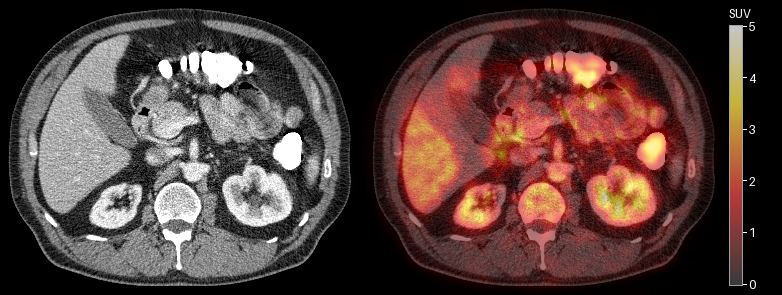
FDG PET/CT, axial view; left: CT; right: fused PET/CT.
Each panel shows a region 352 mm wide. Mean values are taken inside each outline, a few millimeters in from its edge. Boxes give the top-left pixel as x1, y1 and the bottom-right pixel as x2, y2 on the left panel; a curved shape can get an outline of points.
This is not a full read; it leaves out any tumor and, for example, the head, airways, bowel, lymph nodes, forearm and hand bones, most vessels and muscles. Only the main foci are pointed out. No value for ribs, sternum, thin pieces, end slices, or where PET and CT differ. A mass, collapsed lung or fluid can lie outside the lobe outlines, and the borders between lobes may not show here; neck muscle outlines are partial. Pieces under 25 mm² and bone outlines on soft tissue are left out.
The slice passes through the abdomen.
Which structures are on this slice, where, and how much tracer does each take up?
[{"structure": "gallbladder", "location": "x1=86 y1=91 x2=131 y2=142", "uptake": "SUVmean about 0.8"}, {"structure": "left kidney", "location": "x1=223 y1=166 x2=291 y2=225", "uptake": "SUVmean about 2.8"}, {"structure": "right kidney", "location": "x1=90 y1=183 x2=142 y2=228", "uptake": "SUVmean about 2.9"}, {"structure": "liver", "location": "x1=38 y1=34 x2=131 y2=213", "uptake": "SUVmean about 1.8"}, {"structure": "pancreas", "location": "x1=152 y1=100 x2=193 y2=130", "uptake": "SUVmean about 1.3"}, {"structure": "spleen", "location": "x1=306 y1=155 x2=319 y2=185"}, {"structure": "stomach", "location": "x1=144 y1=83 x2=168 y2=105"}, {"structure": "aorta", "location": "x1=183 y1=161 x2=202 y2=180", "uptake": "SUVmean about 2.2"}, {"structure": "inferior vena cava", "location": "x1=144 y1=148 x2=170 y2=164", "uptake": "SUVmean about 1.4"}, {"structure": "portal and splenic vein", "location": "x1=155 y1=115 x2=199 y2=137", "uptake": "SUVmean about 1.8"}, {"structure": "left deep back muscles", "location": "x1=184 y1=237 x2=268 y2=274", "uptake": "SUVmean about 0.6"}, {"structure": "right deep back muscles", "location": "x1=77 y1=242 x2=173 y2=273", "uptake": "SUVmean about 0.5"}, {"structure": "left psoas", "location": "x1=203 y1=194 x2=213 y2=222"}, {"structure": "right psoas", "location": "x1=143 y1=205 x2=151 y2=222"}, {"structure": "vertebra", "location": "x1=155 y1=182 x2=200 y2=223 and outline 165,229 175,234 190,232 190,238 185,238 179,244 179,268 177,267 177,248 172,240 164,236 163,230", "uptake": "SUVmean about 2.6"}, {"structure": "right ribs", "location": "x1=46 y1=214 x2=56 y2=225 and x1=87 y1=235 x2=105 y2=239"}, {"structure": "left ribs", "location": "x1=324 y1=160 x2=330 y2=176 and x1=300 y1=214 x2=307 y2=225 and x1=268 y1=238 x2=276 y2=242"}]
Increased uptake in or close to the left kidney lies at x1=237 y1=192 x2=245 y2=203 and x1=253 y1=203 x2=255 y2=212; highest among them: peak SUV 4.7 in this picture.
There is increased uptake outside the named organs at x1=283 y1=143 x2=292 y2=148 (peak SUV 4.1 in this picture).